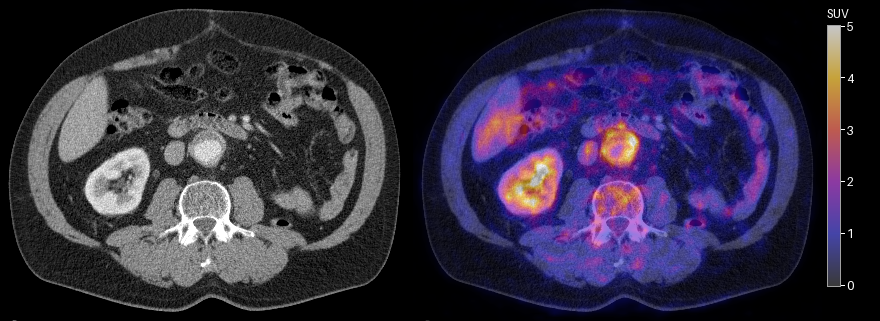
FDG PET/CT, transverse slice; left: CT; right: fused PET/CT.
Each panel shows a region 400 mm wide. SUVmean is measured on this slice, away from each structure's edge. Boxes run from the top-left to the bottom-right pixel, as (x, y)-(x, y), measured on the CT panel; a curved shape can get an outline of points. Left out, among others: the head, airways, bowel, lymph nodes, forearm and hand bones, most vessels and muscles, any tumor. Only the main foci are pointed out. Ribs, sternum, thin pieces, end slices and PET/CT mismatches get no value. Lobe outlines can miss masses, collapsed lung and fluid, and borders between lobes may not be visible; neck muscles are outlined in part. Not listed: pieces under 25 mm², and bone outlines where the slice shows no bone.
Abdomen.
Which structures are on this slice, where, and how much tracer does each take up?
| Structure | Location | Uptake |
|---|---|---|
| right kidney | (85, 148)-(149, 213) | mean SUV 3.1 |
| liver | (59, 76)-(107, 161) | mean SUV 2.1 |
| aorta | (190, 131)-(223, 166) | mean SUV 3.0 outside the focus |
| IVC | (164, 141)-(184, 164) | mean SUV 2.5 |
| left paraspinal muscles | (214, 237)-(284, 280) | mean SUV 1.0 |
| right paraspinal muscles | (123, 239)-(203, 283) | mean SUV 1.1 |
| left psoas muscle | (231, 177)-(261, 223) | mean SUV 1.2 |
| right psoas muscle | (147, 181)-(176, 226) | mean SUV 0.9 |
| vertebrae (parts of two levels) | (160, 181)-(253, 243) and (187, 233)-(196, 243) and (217, 233)-(223, 240) | mean SUV 2.5 |
On PET there is increased uptake at (103, 186)-(110, 194), (112, 199)-(122, 205) and (116, 164)-(135, 186), in or next to the right kidney (brightest of these: peak above the display maximum of SUV 5).
A focus of increased uptake lies in the aorta, at (216, 137)-(222, 147); peak above the display maximum of SUV 5.